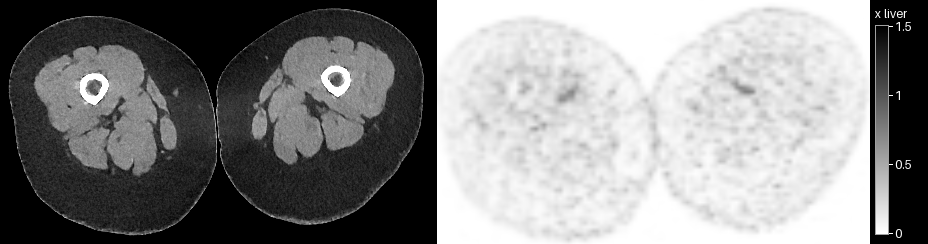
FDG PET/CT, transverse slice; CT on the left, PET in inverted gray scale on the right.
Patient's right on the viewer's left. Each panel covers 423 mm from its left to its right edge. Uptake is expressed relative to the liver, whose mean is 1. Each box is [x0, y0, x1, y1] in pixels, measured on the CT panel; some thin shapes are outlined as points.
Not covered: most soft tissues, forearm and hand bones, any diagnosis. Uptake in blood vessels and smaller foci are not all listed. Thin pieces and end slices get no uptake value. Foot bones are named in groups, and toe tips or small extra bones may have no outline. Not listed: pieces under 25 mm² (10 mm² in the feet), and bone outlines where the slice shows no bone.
Thigh level.
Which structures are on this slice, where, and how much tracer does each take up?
| Structure | Location | Uptake |
|---|---|---|
| left femur | [322, 63, 350, 95] | mean uptake 0.2 times the liver's |
| right femur | [79, 71, 109, 104] | mean uptake 0.2 times the liver's |